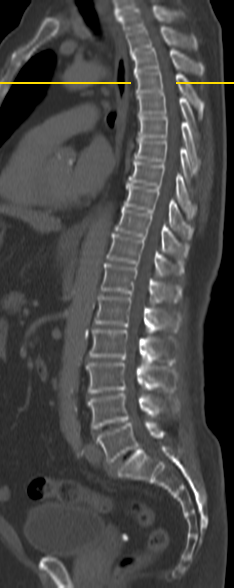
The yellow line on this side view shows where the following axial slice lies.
The line runs through the body of T4.
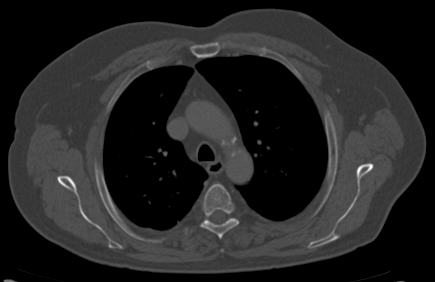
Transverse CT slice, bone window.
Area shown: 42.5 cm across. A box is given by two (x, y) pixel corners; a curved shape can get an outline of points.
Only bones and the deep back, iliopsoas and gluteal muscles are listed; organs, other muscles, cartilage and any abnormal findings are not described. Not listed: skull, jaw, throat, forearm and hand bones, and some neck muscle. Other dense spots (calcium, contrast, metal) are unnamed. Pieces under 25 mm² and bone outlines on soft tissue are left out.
| Structure | Location |
|---|---|
| T4 vertebra | (200, 183)-(239, 238) |
| left 3rd rib | (260, 48)-(304, 82) |
| left 4th rib | outline (326, 114) (335, 132) (335, 178) (327, 198) (312, 216) (323, 201) (328, 187) |
| right 3rd rib | outline (149, 59) (151, 68) (135, 76) (117, 95) (110, 110) (106, 111) (115, 92) (132, 73) (132, 70) |
| right 4th rib | outline (95, 165) (101, 171) (111, 204) (122, 222) (143, 239) (164, 239) (162, 241) (143, 241) (142, 239) (135, 238) (123, 230) (112, 218) (98, 190) |
| sternum | (191, 42)-(219, 57) |
| left scapula | outline (366, 163) (373, 166) (361, 177) (359, 193) (352, 207) (336, 226) (338, 237) (310, 247) (310, 242) (329, 234) (347, 210) (357, 192) (356, 170) |
| right scapula | outline (61, 175) (68, 176) (74, 182) (85, 215) (121, 247) (110, 247) (106, 236) (83, 217) (76, 195) (58, 182) (57, 177) |
| left deep back muscles | (226, 228)-(261, 248) |
| right deep back muscles | (182, 231)-(216, 253) |